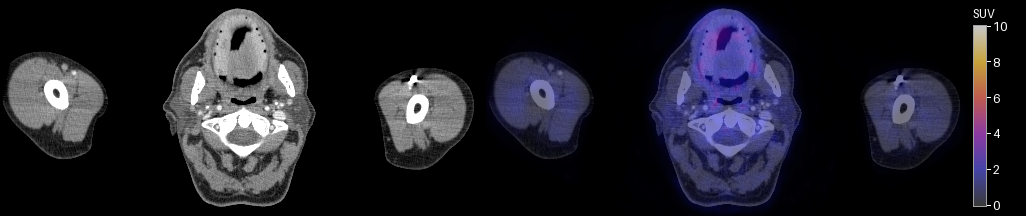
FDG PET/CT, axial view; CT on the left, PET fused with CT on the right.
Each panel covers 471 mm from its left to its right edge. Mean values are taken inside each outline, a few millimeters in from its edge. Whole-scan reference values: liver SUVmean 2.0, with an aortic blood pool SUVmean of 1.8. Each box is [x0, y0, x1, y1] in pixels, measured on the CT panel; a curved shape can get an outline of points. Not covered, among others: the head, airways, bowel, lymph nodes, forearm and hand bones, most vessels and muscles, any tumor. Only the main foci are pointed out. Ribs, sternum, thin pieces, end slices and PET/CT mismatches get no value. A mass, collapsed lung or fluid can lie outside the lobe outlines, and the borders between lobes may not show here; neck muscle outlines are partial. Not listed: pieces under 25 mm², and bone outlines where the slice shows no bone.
Level of the upper cervical spine.
[{"structure": "left humerus", "location": "[406, 94, 428, 123]", "uptake": "SUVmean 0.4"}, {"structure": "right humerus", "location": "[44, 79, 67, 109]", "uptake": "SUVmean 0.8"}, {"structure": "cervical vertebrae (parts of two levels)", "location": "[218, 114, 236, 134] and [251, 114, 268, 134] and [238, 114, 250, 127] and [201, 118, 216, 131] and [274, 120, 287, 131] and [232, 145, 254, 154]", "uptake": "SUVmean 1.4"}]
There is a focus of increased uptake at the level of the upper neck, over 4 cm in front of the spine (peak SUV 3.3 in this picture), at [222, 27, 242, 53]. Focal uptake at the level of the upper neck, over 4 cm in front of the spine, at [264, 62, 270, 72]: peak SUV 3.3 in this picture. There is a focus of increased uptake at the level of the upper neck, over 4 cm in front of the spine, near the midline (peak SUV 3.1 in this picture), at [247, 34, 255, 39].